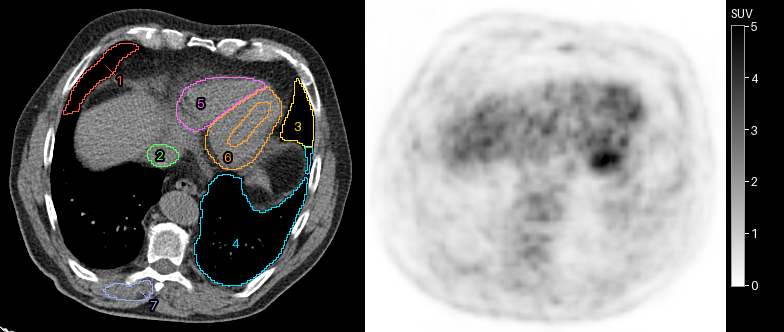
[18F]FDG PET/CT, axial slice; left: CT; right: PET, darker meaning more uptake.
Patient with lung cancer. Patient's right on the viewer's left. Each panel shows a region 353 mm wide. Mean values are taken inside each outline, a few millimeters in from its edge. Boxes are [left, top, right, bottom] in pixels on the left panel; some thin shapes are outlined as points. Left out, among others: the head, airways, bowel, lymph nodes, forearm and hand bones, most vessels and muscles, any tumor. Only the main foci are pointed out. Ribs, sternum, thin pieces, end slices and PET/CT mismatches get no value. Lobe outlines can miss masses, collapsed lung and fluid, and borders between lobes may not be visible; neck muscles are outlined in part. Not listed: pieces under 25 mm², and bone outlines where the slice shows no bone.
Lower chest and upper abdomen.
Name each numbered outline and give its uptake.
1: right middle lobe, SUVmean 0.6
2: inferior vena cava, SUVmean 2.0
3: left upper lobe, SUVmean 0.7
4: left lower lobe, SUVmean 0.8
5: right ventricle, SUVmean 2.1
6: myocardium, SUVmean 2.8
7: right deep back muscles, SUVmean 1.0
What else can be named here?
Liver: [76, 89, 161, 165]; SUVmean 2.6
Right lower lobe: [51, 112, 162, 270]; SUVmean 0.8
Left ventricle: outline 260,103 269,104 266,116 253,127 246,139 231,145 228,142 231,134
Aorta: [160, 190, 199, 225]; SUVmean 2.1
Left deep back muscles: [162, 284, 216, 310]; SUVmean 1.0
Sternum: [188, 38, 214, 49]
Vertebrae (parts of two levels): [148, 224, 186, 265] and outline 147,267 160,275 179,272 190,281 193,290 188,290 176,280 159,280 150,276 127,283 127,277 144,271 and [156, 283, 162, 290]; SUVmean 1.9
Right ribs: [64, 52, 92, 93] and [45, 130, 53, 165] and [46, 195, 56, 227] and [70, 261, 98, 280]
Left ribs: [304, 70, 318, 116] and [308, 156, 319, 189] and [291, 213, 307, 236] and [235, 268, 272, 296]